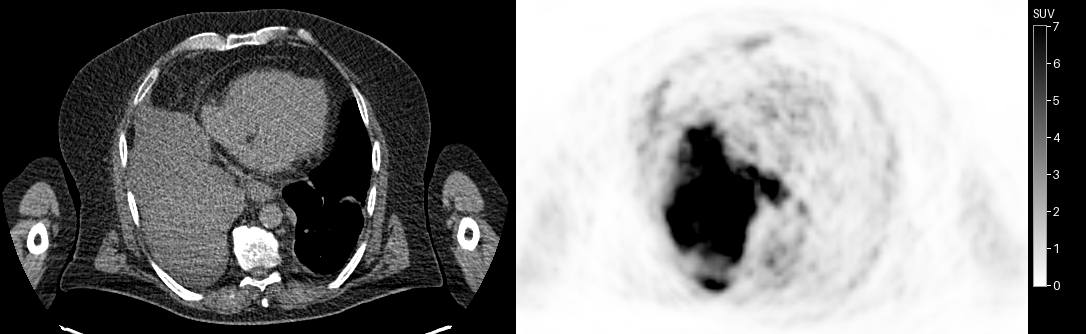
[18F]FDG PET/CT, axial slice; left: CT; right: PET, darker meaning more uptake.
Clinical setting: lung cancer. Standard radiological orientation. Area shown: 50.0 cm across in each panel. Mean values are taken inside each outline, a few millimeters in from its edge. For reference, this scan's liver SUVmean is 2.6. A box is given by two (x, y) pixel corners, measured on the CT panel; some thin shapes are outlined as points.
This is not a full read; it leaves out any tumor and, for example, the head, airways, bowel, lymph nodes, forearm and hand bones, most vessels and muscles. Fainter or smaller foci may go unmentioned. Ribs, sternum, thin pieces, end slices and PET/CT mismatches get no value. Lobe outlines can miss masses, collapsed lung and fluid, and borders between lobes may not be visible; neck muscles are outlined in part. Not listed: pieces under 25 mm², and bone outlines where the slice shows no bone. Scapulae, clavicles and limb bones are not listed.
Thoracic level.
Anatomy and uptake:
Lower lobe of the left lung: (283, 175)-(368, 273); mean SUV 0.7, well below the liver
Upper lobe of the left lung: (314, 99)-(371, 175); mean SUV 0.6, well below the liver
Heart muscle: outline (300, 79) (314, 79) (327, 88) (330, 118) (322, 146) (311, 157) (298, 161) (294, 156) (308, 146) (320, 123) (323, 101) (316, 89) (301, 87) (292, 92) (260, 132) (257, 121) (281, 87); mean SUV 1.1, below the liver
Left atrium: (243, 135)-(293, 174); mean SUV 1.4, below the liver
Right atrium: (200, 102)-(254, 155); mean SUV 1.5, below the liver
Left ventricle: (261, 88)-(322, 155); mean SUV 1.4, below the liver
Right ventricle: (224, 68)-(300, 124); mean SUV 1.4, below the liver
Aorta: (258, 204)-(282, 227); mean SUV 1.4, below the liver
Left paraspinal muscles: (269, 285)-(313, 304); mean SUV 0.8
Right paraspinal muscles: (214, 288)-(257, 307); mean SUV 0.9
Sternum: (225, 33)-(259, 48)
Vertebrae (parts of two levels): (235, 229)-(278, 269) and (239, 275)-(280, 289) and (262, 299)-(268, 306); mean SUV 2.4
Right ribs: (134, 73)-(154, 104) and (120, 136)-(126, 166) and (129, 193)-(137, 226) and outline (154, 265) (184, 290) (202, 297) (197, 300) (181, 297) (167, 286) (166, 282) (158, 275)
Left ribs: (352, 88)-(368, 126) and (372, 142)-(379, 170) and (368, 188)-(374, 215) and outline (363, 244) (364, 251) (353, 271) (336, 287) (328, 287) (329, 284) (337, 280)
Increased uptake in the chest, right of the midline covers (146, 121)-(273, 292) (peak above the display maximum of SUV 7).